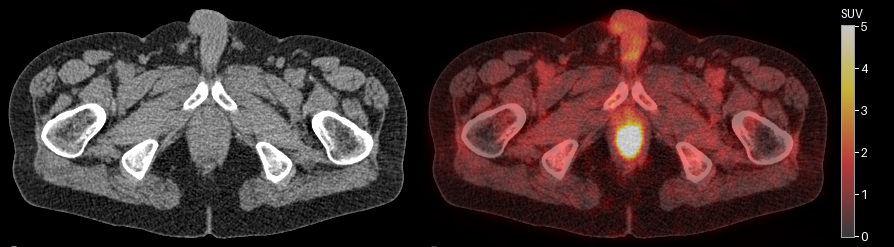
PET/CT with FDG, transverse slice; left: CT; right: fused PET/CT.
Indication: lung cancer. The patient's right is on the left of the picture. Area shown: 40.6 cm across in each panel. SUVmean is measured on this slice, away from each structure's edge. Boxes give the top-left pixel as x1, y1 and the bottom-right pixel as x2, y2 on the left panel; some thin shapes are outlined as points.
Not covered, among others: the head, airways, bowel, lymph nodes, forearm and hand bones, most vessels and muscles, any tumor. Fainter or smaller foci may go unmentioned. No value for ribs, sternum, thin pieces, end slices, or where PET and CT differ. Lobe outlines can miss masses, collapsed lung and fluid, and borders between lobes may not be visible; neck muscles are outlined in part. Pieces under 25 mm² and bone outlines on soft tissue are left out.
The slice passes through the pelvis.
[{"structure": "left gluteus maximus", "location": "x1=241 y1=168 x2=373 y2=208", "uptake": "mean SUV 0.7"}, {"structure": "right gluteus maximus", "location": "x1=40 y1=155 x2=177 y2=207", "uptake": "mean SUV 0.7"}, {"structure": "left iliopsoas muscle", "location": "x1=312 y1=86 x2=334 y2=108", "uptake": "mean SUV 1.0"}, {"structure": "right iliopsoas muscle", "location": "x1=83 y1=77 x2=110 y2=100", "uptake": "mean SUV 1.0"}, {"structure": "left ischium", "location": "x1=255 y1=141 x2=291 y2=182", "uptake": "mean SUV 1.5"}, {"structure": "left pubis", "location": "x1=212 y1=80 x2=237 y2=114", "uptake": "mean SUV 1.7"}, {"structure": "right ischium", "location": "x1=121 y1=140 x2=157 y2=179", "uptake": "mean SUV 1.5"}, {"structure": "right pubis", "location": "x1=183 y1=81 x2=207 y2=110", "uptake": "mean SUV 1.9"}, {"structure": "left femur", "location": "x1=312 y1=110 x2=372 y2=164", "uptake": "mean SUV 0.8"}, {"structure": "right femur", "location": "x1=41 y1=103 x2=105 y2=157", "uptake": "mean SUV 0.8"}]
There is also increased uptake at x1=197 y1=126 x2=220 y2=156 (peak above the display maximum of SUV 5), outside the named organs.